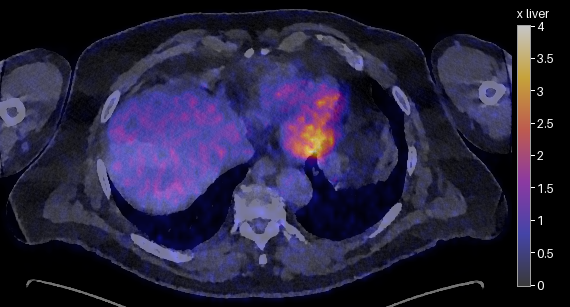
[18F]FDG PET/CT, transverse slice; fused image.
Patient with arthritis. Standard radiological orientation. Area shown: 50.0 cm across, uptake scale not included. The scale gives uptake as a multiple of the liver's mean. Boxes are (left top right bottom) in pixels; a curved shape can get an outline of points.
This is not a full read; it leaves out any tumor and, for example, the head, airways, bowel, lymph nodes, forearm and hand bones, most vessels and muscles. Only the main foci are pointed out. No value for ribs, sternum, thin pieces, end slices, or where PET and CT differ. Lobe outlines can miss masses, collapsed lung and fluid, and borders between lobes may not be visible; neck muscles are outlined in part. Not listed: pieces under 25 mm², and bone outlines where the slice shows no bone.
Lower chest and upper abdomen.
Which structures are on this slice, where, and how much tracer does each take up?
Liver, (106 84 246 213), mean uptake on this slice 1.0 times the whole liver's mean. Left lower lobe outline 393,105 398,105 403,113 407,144 406,177 398,200 377,223 341,240 332,240 305,229 296,213 313,195 312,181 305,172 308,158 314,159 315,170 335,193 357,194 388,183 401,160 393,124 385,109: mean uptake 0.2 times the liver's. The right lower lobe is at outline 239,165 246,165 246,172 232,190 225,220 209,238 188,249 175,249 150,240 124,217 110,189 112,187 133,211 147,218 174,218 189,210 222,175, mean uptake 0.3 times the liver's. The left upper lobe is at (373 82 397 107). Spleen at (322 155 352 186). The myocardium is at (278 77 339 156), mean uptake 2.1 times the liver's. Right ventricle: (243 63 307 125). Aorta, (276 168 312 204), mean uptake 0.7 times the liver's. Inferior vena cava (221 139 254 166): mean uptake 0.8 times the liver's. Left deep back muscles (269 240 322 272): mean uptake 0.3 times the liver's. Right deep back muscles, (200 240 256 276), mean uptake 0.3 times the liver's. Left humerus (479 79 506 104): mean uptake 0.4 times the liver's. Right humerus (0 98 25 124): mean uptake 0.3 times the liver's. The vertebrae (parts of three levels) are at (235 191 282 221) and (266 222 277 230) and (240 223 250 230) and outline 275,228 277,228 276,235 271,236 264,242 262,249 253,239 241,235 240,232 240,230 243,230 254,234 262,234 and (260 253 265 262). Right ribs: (101 93 117 122) and (98 160 110 199) and (235 216 239 224) and outline 135,236 172,253 194,257 187,261 161,258 143,249 135,241. Left ribs: (357 57 362 70) and (394 88 410 115) and (408 148 414 175) and (369 205 400 238) and (278 212 308 242).